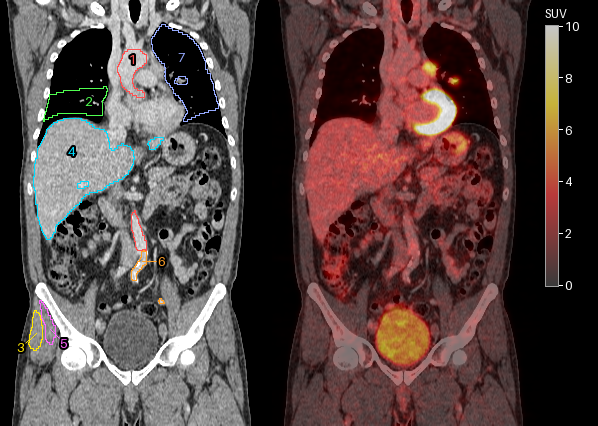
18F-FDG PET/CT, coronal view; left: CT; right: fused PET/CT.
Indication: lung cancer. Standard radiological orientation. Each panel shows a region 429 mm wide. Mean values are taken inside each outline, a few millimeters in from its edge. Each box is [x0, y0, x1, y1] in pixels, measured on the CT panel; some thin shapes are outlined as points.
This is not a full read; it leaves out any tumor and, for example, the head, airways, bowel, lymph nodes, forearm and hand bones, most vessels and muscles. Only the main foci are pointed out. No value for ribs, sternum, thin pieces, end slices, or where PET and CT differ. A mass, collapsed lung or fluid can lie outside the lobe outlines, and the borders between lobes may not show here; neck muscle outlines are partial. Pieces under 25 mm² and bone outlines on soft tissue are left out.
The plane lies in the middle of the trunk.
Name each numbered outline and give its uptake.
1: aorta, SUVmean 2.3, below the liver
2: right middle lobe, SUVmean 0.9, well below the liver
3: right gluteus medius, SUVmean 0.8
4: liver, SUVmean 3.0
5: right gluteus minimus, SUVmean 0.9
6: left iliac or femoral artery, SUVmean 1.8, below the liver
7: left upper lobe, SUVmean 0.8, well below the liver
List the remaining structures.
Urinary bladder: [103, 317, 157, 367]; peak SUV 7.3 in this picture
Left lower lobe: outline 216,109 219,109 219,119 224,132 220,132 218,128 212,127 207,123 198,123 197,121 182,123; SUVmean 0.5, well below the liver
Right lower lobe: outline 58,114 85,114 86,116 100,117 99,121 92,121 86,117 76,117 75,115 72,117 60,117 48,124 39,142 37,142 43,122
Right upper lobe: [49, 30, 111, 93]; SUVmean 0.6, well below the liver
Pancreas: [148, 167, 172, 181] and [109, 201, 118, 211]; SUVmean 2.8, similar to the liver
Stomach: [161, 133, 194, 164]; SUVmean 3.4, similar to the liver
Left thyroid lobe: [136, 0, 147, 27]; SUVmean 2.6, similar to the liver
Right thyroid lobe: [119, 0, 129, 22]; SUVmean 3.1, similar to the liver
Myocardium: outline 161,94 167,94 177,99 183,109 183,117 177,127 170,132 147,132 143,130 143,126 147,128 164,128 173,121 176,115 175,109 169,102 157,100; above SUV 10, the top of the scale
Left atrium: [129, 98, 154, 123]; SUVmean 2.8, similar to the liver
Right atrium: [106, 92, 130, 127]; SUVmean 2.4, below the liver
Left ventricle: [143, 101, 175, 127]; SUVmean 5.9, above the liver
Right iliac artery: [115, 266, 128, 277]
Right external iliac artery: [95, 319, 99, 326]
Right common iliac artery: [135, 251, 140, 256]
Left external iliac vein: [159, 323, 166, 339]; SUVmean 1.5, below the liver
Right external iliac vein: [96, 323, 104, 333]
Right common iliac vein: [122, 259, 127, 262]
Inferior vena cava: [107, 122, 125, 149] and [120, 231, 133, 258] and [112, 182, 118, 194]; SUVmean 2.5, below the liver
Portal and splenic vein: [78, 182, 87, 187] and [148, 182, 155, 187]
Pulmonary artery: [135, 69, 156, 85]; SUVmean 2.6, similar to the liver
Left gluteus medius: [216, 306, 231, 344]; SUVmean 0.8
Left gluteus minimus: [206, 306, 221, 350]; SUVmean 0.9
Left iliopsoas: [164, 283, 210, 335] and [188, 357, 207, 387]; SUVmean 0.8
Right iliopsoas: [51, 293, 93, 335] and [56, 372, 73, 395]; SUVmean 0.8
Left ilium, acetabulum and pubic bone: outline 217,283 224,285 224,296 212,308 198,339 185,344 177,353 172,365 156,363 137,384 133,384 131,380 132,372 144,368 168,340 176,336 185,336 188,333 194,321 208,305 211,293; SUVmean 1.4
Right hip bone: outline 37,283 44,283 48,294 52,297 62,316 77,332 97,343 110,364 116,366 121,372 128,372 130,380 127,384 124,384 114,372 110,371 105,363 89,367 85,354 84,357 78,348 68,348 63,344 60,330 53,315 45,302 35,292; SUVmean 1.3
Left clavicle: [167, 0, 178, 10]; SUVmean 0.8
Right clavicle: [90, 2, 103, 16]; SUVmean 0.8
Left femur: [179, 349, 194, 365]
Right femur: [61, 347, 85, 371]; SUVmean 0.6
Right humerus: [37, 0, 48, 5]
Right ribs: [91, 24, 103, 27] and [71, 32, 79, 37] and [57, 41, 64, 48] and [51, 54, 56, 61] and [47, 69, 52, 78] and [44, 88, 48, 98] and [37, 109, 43, 121] and [34, 129, 38, 138] and [31, 152, 34, 160] and [28, 184, 31, 194]
Left ribs: [169, 24, 179, 29] and [190, 34, 197, 38] and [200, 43, 207, 50] and [206, 58, 212, 68] and [215, 81, 219, 89] and [219, 98, 224, 108] and [222, 118, 227, 128] and [228, 135, 233, 145] and [231, 158, 235, 168] and [231, 188, 235, 200]
Increased uptake in or close to the urinary bladder lies at [104, 308, 155, 363]; peak SUV 7.3 in this picture.
Focal uptake in the chest, left of the midline, next to the left upper lobe and the pulmonary artery, at [150, 60, 164, 76]: peak SUV 8.1 in this picture. There is a focus of increased uptake in the left lung field, in or next to the left upper lobe (peak SUV 7.1 in this picture), at [177, 77, 186, 83].